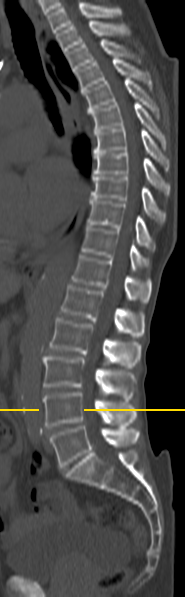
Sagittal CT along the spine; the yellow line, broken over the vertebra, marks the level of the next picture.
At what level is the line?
Level: L4.
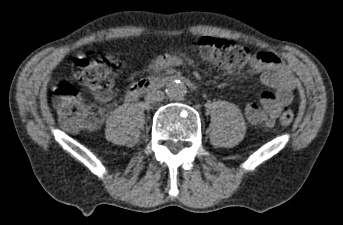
Axial CT, soft-tissue window.
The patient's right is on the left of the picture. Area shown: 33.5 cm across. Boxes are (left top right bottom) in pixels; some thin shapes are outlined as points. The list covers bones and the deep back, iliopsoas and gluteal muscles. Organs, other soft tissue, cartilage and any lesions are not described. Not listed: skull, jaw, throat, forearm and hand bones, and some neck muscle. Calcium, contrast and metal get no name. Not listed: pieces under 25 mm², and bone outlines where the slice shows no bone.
L4 vertebra at (147 103 206 195). Left ilium at outline 283,134 289,134 289,138 280,150 252,170 239,167 253,152. Right ilium: outline 50,126 65,132 88,149 105,168 102,178 62,147. Left deep back muscles: (181 162 238 205). Right deep back muscles at (107 160 168 204). Left psoas: (207 102 243 145). The right psoas is at (106 102 146 144).